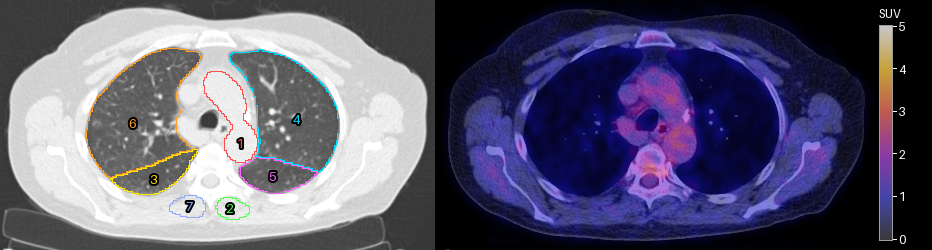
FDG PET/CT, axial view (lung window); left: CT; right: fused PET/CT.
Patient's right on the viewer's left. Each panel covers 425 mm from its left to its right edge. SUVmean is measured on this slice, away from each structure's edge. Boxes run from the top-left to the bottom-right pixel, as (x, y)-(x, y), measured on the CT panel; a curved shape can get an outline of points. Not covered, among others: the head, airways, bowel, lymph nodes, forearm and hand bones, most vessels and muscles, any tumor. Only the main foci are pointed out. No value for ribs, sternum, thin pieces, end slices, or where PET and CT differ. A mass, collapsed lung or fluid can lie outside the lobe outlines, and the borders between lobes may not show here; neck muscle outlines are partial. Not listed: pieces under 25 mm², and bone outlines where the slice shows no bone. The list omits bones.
The slice passes through the chest.
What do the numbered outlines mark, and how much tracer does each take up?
1: aorta, SUVmean 1.9
2: left deep back muscles, SUVmean 0.9
3: right lower lobe, SUVmean 0.6
4: left upper lobe, SUVmean 0.6
5: left lower lobe, SUVmean 0.6
6: right upper lobe, SUVmean 0.6
7: right deep back muscles, SUVmean 1.0